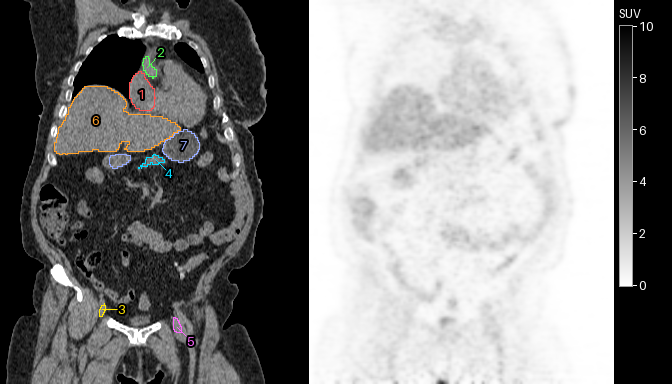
18F-FDG PET/CT, coronal view; left: CT; right: PET, darker meaning more uptake.
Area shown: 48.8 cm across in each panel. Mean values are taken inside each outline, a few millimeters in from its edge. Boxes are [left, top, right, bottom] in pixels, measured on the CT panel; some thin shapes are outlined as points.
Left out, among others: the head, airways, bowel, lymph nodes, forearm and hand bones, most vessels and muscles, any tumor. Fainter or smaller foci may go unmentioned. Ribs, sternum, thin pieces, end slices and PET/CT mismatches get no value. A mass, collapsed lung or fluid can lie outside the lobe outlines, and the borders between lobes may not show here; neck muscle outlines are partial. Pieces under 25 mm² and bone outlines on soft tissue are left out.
The plane lies in the front part of the trunk.
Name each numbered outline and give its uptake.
1: right atrium, SUVmean 1.8
2: aorta
3: right external iliac or femoral vein
4: pancreas, SUVmean 1.0
5: left femoral vein, SUVmean 1.5
6: liver, SUVmean 2.6
7: stomach, SUVmean 0.9
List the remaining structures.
Urinary bladder: [130, 317, 148, 327]; peak SUV 3.5 in this picture
Right lower lobe: [72, 86, 80, 96]
Right middle lobe: [74, 73, 131, 96]; SUVmean 0.6
Left upper lobe: [174, 43, 203, 72]; SUVmean 0.5
Right upper lobe: [80, 36, 144, 74]; SUVmean 0.6
Right ventricle: [153, 67, 203, 119]; SUVmean 1.8
Left external iliac or femoral artery: outline 174,307 177,307 191,322 191,332 188,332 188,328 184,323 181,325 178,319 178,313
Right iliac or femoral artery: [98, 298, 103, 304]
Portal and splenic vein: [124, 142, 128, 143]
Pulmonary artery: [163, 60, 175, 68]
Right iliopsoas: [68, 281, 97, 338]; SUVmean 1.0
Left pubic bone: [138, 322, 159, 342]; SUVmean 1.3
Right pubic bone: outline 110,318 116,320 119,324 136,330 134,344 129,342 129,337 125,332 118,331 108,325; SUVmean 1.4
Right ilium: [51, 264, 70, 286] and [77, 290, 81, 301]; SUVmean 1.3
Right clavicle: [132, 13, 143, 27]; SUVmean 1.8
Sternum: [135, 22, 172, 38]
Right ribs: [117, 28, 123, 33] and [98, 36, 105, 40] and [86, 47, 91, 53] and [75, 62, 81, 70] and [68, 77, 73, 85] and [65, 92, 71, 100] and [59, 107, 65, 115] and [51, 126, 56, 136] and [48, 154, 55, 162]
Left ribs: [188, 43, 196, 48] and [201, 58, 205, 66] and [208, 77, 213, 87] and [213, 97, 219, 108] and [223, 114, 226, 121] and [224, 127, 231, 138]
There is a focus of increased uptake in the region below the hip bones, near the midline (peak SUV 7.9 in this picture), at [127, 380, 137, 383].